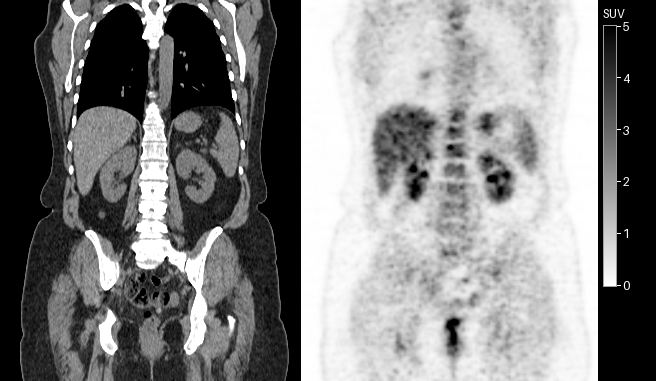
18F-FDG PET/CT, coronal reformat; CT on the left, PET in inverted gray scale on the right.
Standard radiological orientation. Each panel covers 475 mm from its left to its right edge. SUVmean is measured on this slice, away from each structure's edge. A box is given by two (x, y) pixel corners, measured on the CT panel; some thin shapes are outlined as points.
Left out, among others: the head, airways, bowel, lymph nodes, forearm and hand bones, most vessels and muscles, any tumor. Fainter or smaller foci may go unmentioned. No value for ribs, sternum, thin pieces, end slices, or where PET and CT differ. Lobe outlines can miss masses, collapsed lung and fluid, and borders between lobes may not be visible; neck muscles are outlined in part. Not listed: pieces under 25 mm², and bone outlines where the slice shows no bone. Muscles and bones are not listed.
The plane lies in the back part of the trunk.
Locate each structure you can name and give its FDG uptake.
[{"structure": "right adrenal gland", "location": "(129, 131)-(135, 142)"}, {"structure": "left kidney", "location": "(176, 150)-(215, 202)", "uptake": "SUVmean 3.2, similar to the liver"}, {"structure": "right kidney", "location": "(100, 146)-(135, 202)", "uptake": "SUVmean 3.1, similar to the liver"}, {"structure": "liver", "location": "(73, 107)-(135, 194)", "uptake": "SUVmean 3.3"}, {"structure": "left lower lobe", "location": "(164, 21)-(233, 117)", "uptake": "SUVmean 0.7, well below the liver"}, {"structure": "right lower lobe", "location": "(77, 41)-(147, 121)", "uptake": "SUVmean 0.6, well below the liver"}, {"structure": "left upper lobe", "location": "(167, 4)-(213, 31)", "uptake": "SUVmean 0.7, well below the liver"}, {"structure": "right upper lobe", "location": "(89, 6)-(142, 50)", "uptake": "SUVmean 0.7, well below the liver"}, {"structure": "pancreas", "location": "(201, 150)-(205, 153)"}, {"structure": "spleen", "location": "(211, 113)-(238, 175)", "uptake": "SUVmean 2.4, below the liver"}, {"structure": "stomach", "location": "(174, 111)-(200, 132)", "uptake": "SUVmean 3.1, similar to the liver"}, {"structure": "aorta", "location": "(158, 36)-(173, 110)", "uptake": "SUVmean 1.7, below the liver"}]
Increased uptake in or close to the left kidney lies at (186, 175)-(195, 181), (197, 188)-(201, 194) and (202, 173)-(206, 177); highest among them: peak above SUV 5, the top of the scale. Increased uptake in or close to the right kidney lies at (109, 165)-(114, 172), (111, 180)-(117, 196) and (120, 173)-(124, 175); brightest of these: peak above SUV 5, the top of the scale.
There is increased uptake outside the named organs at (146, 319)-(157, 344) (peak above SUV 5, the top of the scale).